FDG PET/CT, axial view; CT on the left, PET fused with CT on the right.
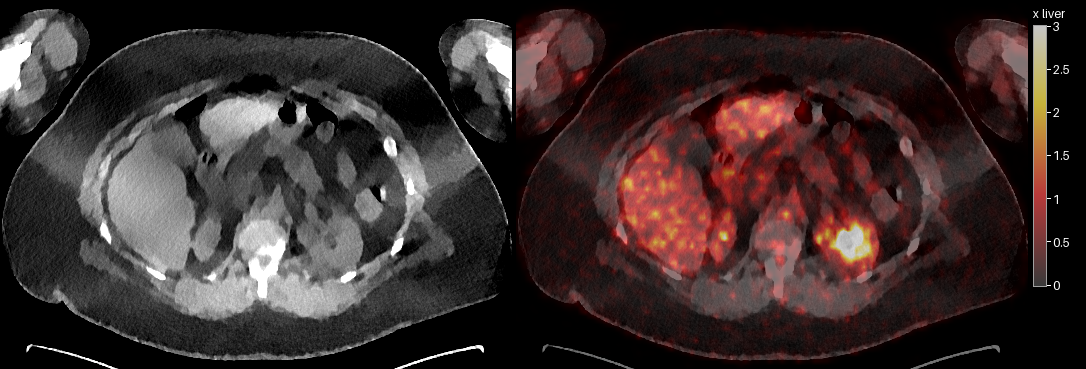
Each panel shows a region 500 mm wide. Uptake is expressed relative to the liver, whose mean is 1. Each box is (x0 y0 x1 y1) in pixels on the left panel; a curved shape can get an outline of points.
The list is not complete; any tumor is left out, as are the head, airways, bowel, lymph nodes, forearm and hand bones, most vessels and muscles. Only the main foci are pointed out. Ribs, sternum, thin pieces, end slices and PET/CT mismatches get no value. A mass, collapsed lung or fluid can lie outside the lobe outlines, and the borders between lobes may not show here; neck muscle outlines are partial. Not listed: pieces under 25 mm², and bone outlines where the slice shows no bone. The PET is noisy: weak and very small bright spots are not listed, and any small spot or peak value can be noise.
Abdomen.
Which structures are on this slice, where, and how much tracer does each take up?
The gallbladder is at (150 119 192 162), mean uptake 0.3 times the liver's. Left kidney, (298 214 363 264), mean uptake 2.1 times the liver's. Right kidney: (190 211 221 261). The liver is at (107 135 192 268) and (200 97 274 142), mean uptake on this slice 1.0 times the whole liver's mean. Pancreas (229 140 321 195): mean uptake 0.5 times the liver's. Stomach (267 96 304 141) and (212 137 246 155): mean uptake 0.4 times the liver's. Aorta, (262 196 284 216), mean uptake 0.7 times the liver's. Inferior vena cava at (236 193 248 204). Portal and splenic vein: (282 162 298 181) and (250 167 256 178). Left deep back muscles (271 272 339 314): mean uptake 0.2 times the liver's. Right deep back muscles (181 274 256 314): mean uptake 0.2 times the liver's. Left humerus, (487 39 511 79), mean uptake 0.2 times the liver's. The right humerus is at (1 77 19 90). The vertebrae (parts of two levels) are at (244 220 275 233) and (249 265 277 296). Right ribs: (101 223 111 243) and (146 268 165 279) and (208 272 217 280). Left ribs: (385 140 396 156) and (408 180 413 194) and (391 240 402 256) and (340 272 355 282).
On PET there is increased uptake at (315 224 354 260), in or next to the left kidney (peak over 3 x liver, where the scale ends). Increased uptake in or close to the right kidney lies at (204 233 210 239); peak over 3 x liver, where the scale ends.